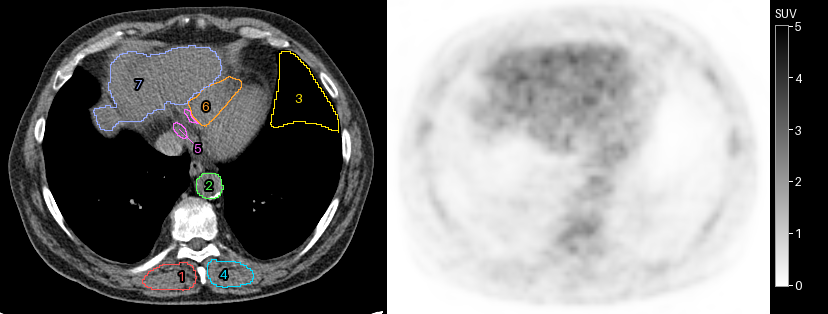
18F-FDG PET/CT, axial view; left: CT; right: PET, darker meaning more uptake.
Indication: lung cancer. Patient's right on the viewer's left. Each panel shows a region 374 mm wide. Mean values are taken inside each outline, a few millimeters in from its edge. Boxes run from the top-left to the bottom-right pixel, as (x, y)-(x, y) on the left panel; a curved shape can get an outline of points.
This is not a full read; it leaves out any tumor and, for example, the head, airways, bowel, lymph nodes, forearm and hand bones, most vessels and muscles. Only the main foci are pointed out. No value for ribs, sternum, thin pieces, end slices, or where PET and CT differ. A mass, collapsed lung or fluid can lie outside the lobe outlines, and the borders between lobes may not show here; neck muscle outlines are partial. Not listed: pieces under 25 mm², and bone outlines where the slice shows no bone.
Lower chest and upper abdomen.
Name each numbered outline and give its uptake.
1: right paraspinal muscles, mean SUV 0.7
2: aorta, mean SUV 1.6
3: upper lobe of the left lung, mean SUV 0.2
4: left paraspinal muscles, mean SUV 0.6
5: right atrium
6: right ventricle, mean SUV 1.9
7: liver, mean SUV 2.2
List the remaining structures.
Lower lobe of the left lung: (221, 122)-(341, 258); mean SUV 0.3
Lower lobe of the right lung: (44, 110)-(189, 263); mean SUV 0.4
Middle lobe of the right lung: (48, 67)-(99, 118); mean SUV 0.5
Heart muscle: (206, 85)-(270, 157); mean SUV 1.4
Left ventricle: (231, 114)-(246, 129)
IVC: (156, 131)-(183, 155); mean SUV 1.5
Vertebrae (parts of two levels): (174, 207)-(215, 241) and (177, 247)-(220, 260) and (197, 267)-(204, 281); mean SUV 1.9
Right ribs: (53, 72)-(68, 89) and (36, 119)-(44, 141) and (44, 188)-(72, 238) and (139, 249)-(168, 269)
Left ribs: (321, 73)-(337, 97) and (342, 131)-(349, 161) and outline (334, 201) (337, 201) (337, 206) (329, 223) (317, 240) (301, 254) (314, 237) (316, 227)